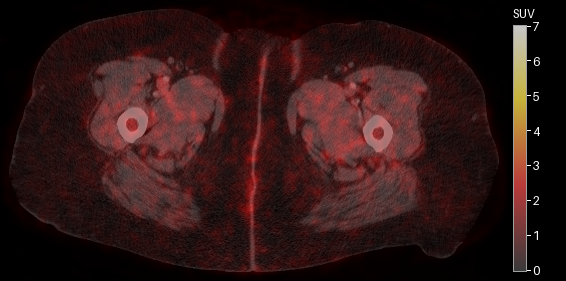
18F-FDG PET/CT, transverse slice; fused image.
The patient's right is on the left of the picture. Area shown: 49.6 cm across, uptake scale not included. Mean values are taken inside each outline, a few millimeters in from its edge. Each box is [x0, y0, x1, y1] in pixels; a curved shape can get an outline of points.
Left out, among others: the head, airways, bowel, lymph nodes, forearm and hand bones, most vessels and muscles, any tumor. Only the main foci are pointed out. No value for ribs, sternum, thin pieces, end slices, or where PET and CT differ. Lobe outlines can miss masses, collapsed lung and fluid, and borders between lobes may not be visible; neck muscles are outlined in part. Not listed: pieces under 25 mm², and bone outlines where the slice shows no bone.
Level of the upper thighs, below the pelvic bones.
Outlined structures:
Left gluteus maximus: [314, 166, 412, 227]; SUVmean 0.7
Right gluteus maximus: [110, 159, 195, 224]; SUVmean 0.8
Left femur: [363, 115, 392, 151]; SUVmean 1.3
Right femur: [117, 107, 147, 142]; SUVmean 1.4